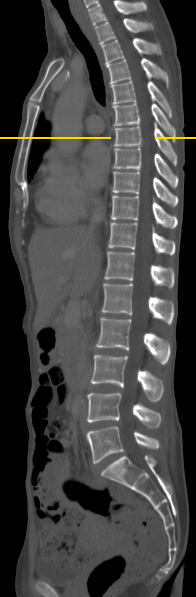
The yellow line on this side view shows where the following axial slice lies.
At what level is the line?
The slice is at T7.
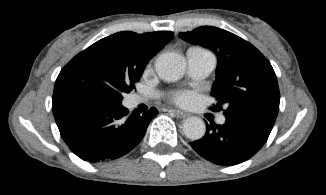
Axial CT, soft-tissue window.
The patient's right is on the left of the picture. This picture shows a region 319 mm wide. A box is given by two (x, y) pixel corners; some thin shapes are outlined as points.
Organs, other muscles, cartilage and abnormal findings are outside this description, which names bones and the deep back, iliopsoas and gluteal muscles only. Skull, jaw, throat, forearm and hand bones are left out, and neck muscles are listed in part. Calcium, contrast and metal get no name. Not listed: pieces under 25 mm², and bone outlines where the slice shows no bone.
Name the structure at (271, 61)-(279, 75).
Left 4th rib.
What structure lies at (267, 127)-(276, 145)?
Left 6th rib.
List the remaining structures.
Right 5th rib: (46, 97)-(51, 110)
Right 6th rib: (52, 124)-(59, 139)
T7 vertebra: (149, 115)-(176, 145) and (144, 152)-(182, 167)
Right deep back muscles: (121, 160)-(159, 177)
Sternum: (151, 20)-(174, 29)
Left 5th rib: (280, 98)-(283, 110)
Right scapula: (20, 118)-(58, 150)
Left scapula: (277, 109)-(306, 142)
Right 4th rib: (52, 67)-(60, 79)
Right 7th rib: (70, 154)-(95, 171)
Left 3rd rib: (221, 21)-(244, 38)
Right 3rd rib: (84, 31)-(105, 48)
Left 7th rib: (223, 161)-(250, 173)
Left deep back muscles: (167, 161)-(206, 179)